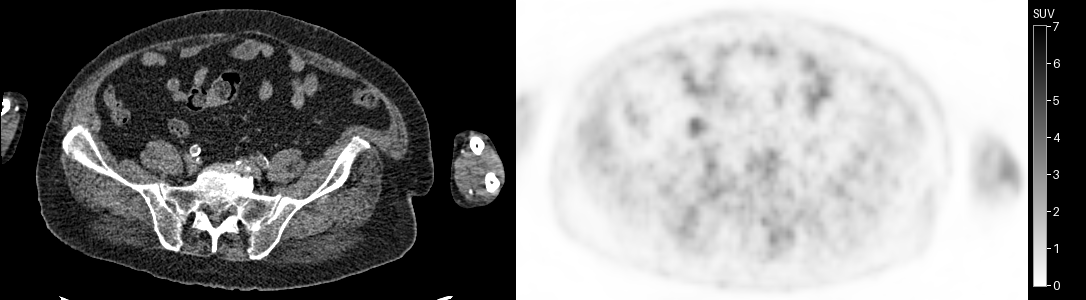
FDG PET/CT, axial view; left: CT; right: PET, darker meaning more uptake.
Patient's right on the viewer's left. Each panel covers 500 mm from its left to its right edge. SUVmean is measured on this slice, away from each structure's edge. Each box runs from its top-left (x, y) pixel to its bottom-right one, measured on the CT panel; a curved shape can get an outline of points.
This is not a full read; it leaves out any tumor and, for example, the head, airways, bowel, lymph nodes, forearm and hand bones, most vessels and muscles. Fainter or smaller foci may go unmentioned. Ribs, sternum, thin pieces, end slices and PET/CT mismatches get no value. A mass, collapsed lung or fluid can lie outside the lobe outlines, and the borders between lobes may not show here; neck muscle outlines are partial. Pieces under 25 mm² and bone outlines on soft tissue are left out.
Pelvis.
Left iliac artery at (257, 155) to (268, 168). Right iliac artery: (189, 144) to (199, 155). Left iliac vein: (243, 158) to (262, 178). The right iliac vein is at (184, 153) to (196, 171). Left deep back muscles (220, 235) to (243, 260): SUVmean 0.9. The right deep back muscles are at (184, 232) to (208, 255), SUVmean 0.9. Left gluteus maximus, (280, 232) to (357, 262), SUVmean 0.8. The right gluteus maximus is at (91, 216) to (153, 249), SUVmean 0.5. The left gluteus medius is at (286, 166) to (376, 237), SUVmean 1.0. The right gluteus medius is at (64, 162) to (150, 223), SUVmean 0.9. Left iliopsoas (269, 135) to (348, 195): SUVmean 0.8. The right iliopsoas is at (100, 141) to (180, 181), SUVmean 0.9. The left ilium is at outline (354, 136) (364, 139) (368, 148) (356, 153) (345, 180) (337, 188) (298, 208) (267, 254) (260, 258) (249, 257) (252, 230) (268, 222) (284, 196) (299, 199) (310, 195) (345, 155), SUVmean 1.7. Right ilium outline (77, 124) (90, 130) (100, 155) (115, 172) (137, 184) (160, 184) (160, 197) (179, 218) (182, 245) (177, 251) (164, 248) (160, 242) (151, 209) (140, 192) (83, 165) (64, 151) (64, 136): SUVmean 1.6. Sacrum, (161, 170) to (279, 248), SUVmean 1.6.